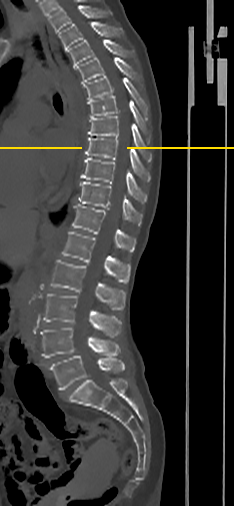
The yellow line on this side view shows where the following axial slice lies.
The slice is at T9.
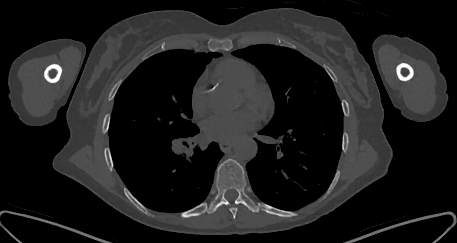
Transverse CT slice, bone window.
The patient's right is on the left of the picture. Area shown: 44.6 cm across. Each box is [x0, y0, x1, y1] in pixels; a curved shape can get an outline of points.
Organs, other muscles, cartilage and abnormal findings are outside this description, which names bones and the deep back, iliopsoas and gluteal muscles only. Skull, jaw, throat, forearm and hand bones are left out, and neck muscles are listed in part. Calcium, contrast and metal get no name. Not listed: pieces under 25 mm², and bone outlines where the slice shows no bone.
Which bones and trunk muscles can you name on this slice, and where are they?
| Structure | Location |
|---|---|
| part of T8 | [230, 207, 237, 219] |
| T9 vertebra | [206, 158, 260, 214] |
| left 4th rib | [277, 39, 296, 48] |
| left 5th rib | [325, 66, 336, 82] |
| left 6th rib | [342, 99, 348, 117] |
| left 7th rib | [342, 133, 347, 154] |
| left 8th rib | [320, 172, 339, 200] |
| left 9th rib | [255, 201, 297, 216] |
| right 4th rib | [143, 47, 156, 58] |
| right 5th rib | [108, 81, 121, 100] |
| right 6th rib | [102, 115, 110, 134] |
| right 7th rib | [105, 149, 113, 171] |
| right 8th rib | [125, 189, 154, 217] |
| right 9th rib | [178, 202, 209, 217] |
| sternum | [207, 39, 232, 51] |
| left humerus | [396, 62, 414, 81] |
| right humerus | [43, 63, 62, 82] |
| left deep back muscles | [237, 209, 271, 225] |
| right deep back muscles | [200, 209, 230, 223] |